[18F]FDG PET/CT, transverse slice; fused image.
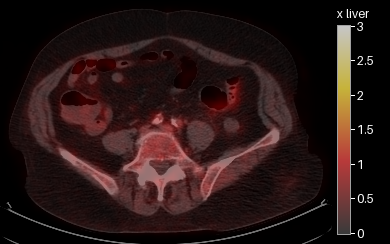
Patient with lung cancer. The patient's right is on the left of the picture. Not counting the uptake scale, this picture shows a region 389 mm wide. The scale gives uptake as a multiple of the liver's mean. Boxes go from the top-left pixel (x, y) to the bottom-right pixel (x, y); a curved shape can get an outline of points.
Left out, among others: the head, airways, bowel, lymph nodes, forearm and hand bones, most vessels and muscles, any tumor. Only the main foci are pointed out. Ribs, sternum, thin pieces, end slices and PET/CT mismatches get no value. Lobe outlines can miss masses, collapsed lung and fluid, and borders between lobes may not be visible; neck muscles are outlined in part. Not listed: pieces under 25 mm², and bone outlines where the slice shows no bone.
Lower abdomen, at the iliac crests.
Left common iliac artery: (171, 118) to (181, 127). The right common iliac artery is at (154, 114) to (162, 123). Left common iliac vein at (159, 124) to (173, 132). Right common iliac vein: (140, 125) to (148, 133). Left deep back muscles, (166, 183) to (199, 212), mean uptake 0.3 times the liver's. The right deep back muscles are at (119, 181) to (155, 213), mean uptake 0.3 times the liver's. Left gluteus medius, outline (263, 147) (271, 148) (270, 155) (264, 161) (228, 185) (219, 189) (214, 187) (220, 174) (229, 165), mean uptake 0.4 times the liver's. The right gluteus medius is at (73, 168) to (99, 187). The left psoas is at (187, 122) to (212, 149), mean uptake 0.2 times the liver's. The right psoas is at (105, 130) to (132, 154), mean uptake 0.3 times the liver's. Left ilium outline (273, 129) (278, 131) (278, 139) (226, 165) (204, 199) (201, 183) (208, 168) (247, 150): mean uptake 0.5 times the liver's. Right ilium at outline (60, 149) (111, 178) (117, 192) (110, 194) (90, 174) (64, 158). The sacrum is at (195, 168) to (201, 171). Vertebra, outline (152, 132) (171, 135) (194, 164) (191, 167) (177, 168) (176, 172) (180, 177) (169, 180) (164, 185) (161, 200) (158, 199) (158, 188) (153, 181) (146, 179) (142, 183) (140, 173) (123, 170) (136, 158) (142, 138), mean uptake 0.7 times the liver's.